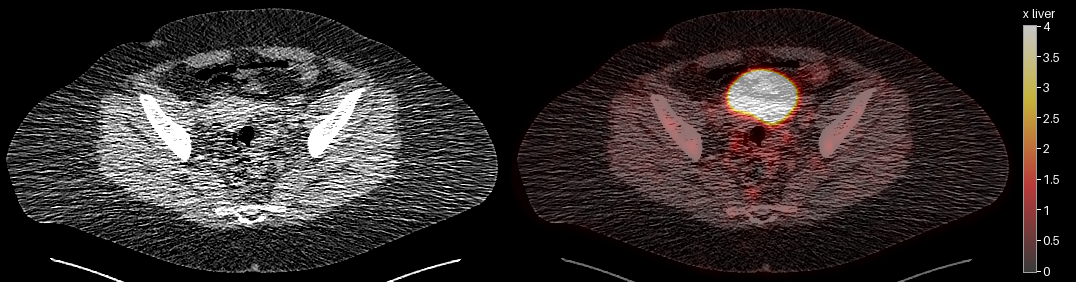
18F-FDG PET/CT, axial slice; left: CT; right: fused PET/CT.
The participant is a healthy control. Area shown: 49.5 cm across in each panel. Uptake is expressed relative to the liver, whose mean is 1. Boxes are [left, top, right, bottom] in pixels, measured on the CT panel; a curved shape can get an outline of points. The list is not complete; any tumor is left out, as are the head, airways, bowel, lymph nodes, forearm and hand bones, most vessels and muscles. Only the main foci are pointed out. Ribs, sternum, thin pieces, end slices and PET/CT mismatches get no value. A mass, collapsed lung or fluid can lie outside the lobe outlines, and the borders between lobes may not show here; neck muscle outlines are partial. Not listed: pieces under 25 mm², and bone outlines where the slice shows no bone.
The slice passes through the pelvis.
[{"structure": "left external iliac artery", "location": "[297, 108, 303, 117]"}, {"structure": "right external iliac artery", "location": "[194, 102, 205, 113]"}, {"structure": "left iliac vein", "location": "[286, 110, 299, 126]"}, {"structure": "right iliac vein", "location": "[200, 108, 211, 124]"}, {"structure": "left gluteus maximus", "location": "[289, 153, 393, 221]", "uptake": "mean uptake 0.2 times the liver's"}, {"structure": "right gluteus maximus", "location": "[104, 162, 216, 224]", "uptake": "mean uptake 0.2 times the liver's"}, {"structure": "left gluteus medius", "location": "[328, 94, 394, 167]", "uptake": "mean uptake 0.3 times the liver's"}, {"structure": "right gluteus medius", "location": "[101, 101, 154, 164]", "uptake": "mean uptake 0.3 times the liver's"}, {"structure": "left gluteus minimus", "location": "outline 369,91 379,94 376,103 365,120 344,140 338,141 358,99", "uptake": "mean uptake 0.3 times the liver's"}, {"structure": "right gluteus minimus", "location": "outline 124,98 133,98 139,104 146,121 162,139 168,152 154,146 132,124 124,109", "uptake": "mean uptake 0.3 times the liver's"}, {"structure": "left iliopsoas", "location": "[304, 76, 362, 126]", "uptake": "mean uptake 0.3 times the liver's"}, {"structure": "right iliopsoas", "location": "[137, 79, 193, 127]", "uptake": "mean uptake 0.3 times the liver's"}, {"structure": "left ilium", "location": "outline 360,88 364,90 347,121 327,147 317,157 312,157 308,144 312,128 349,93", "uptake": "mean uptake 0.5 times the liver's"}, {"structure": "right ilium", "location": "[140, 94, 190, 160]", "uptake": "mean uptake 0.5 times the liver's"}, {"structure": "sacrum", "location": "[215, 204, 287, 223]"}]
Further areas of uptake in the abdomen or pelvis: [215, 69, 286, 125]; peak above 4 times the liver's mean, the top of the scale.